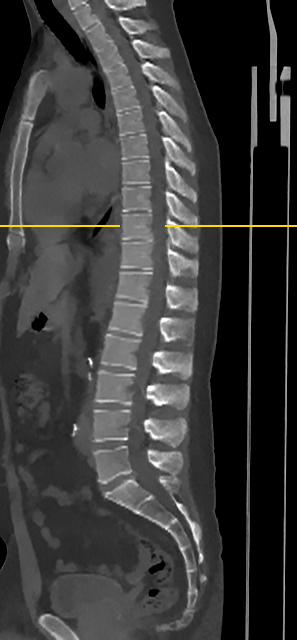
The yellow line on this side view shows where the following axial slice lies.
Level: T10.
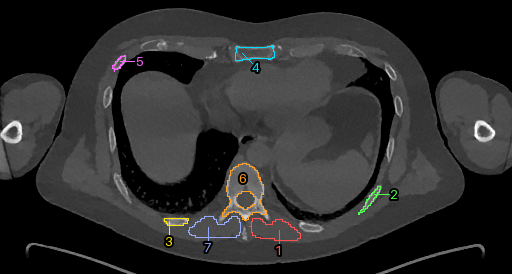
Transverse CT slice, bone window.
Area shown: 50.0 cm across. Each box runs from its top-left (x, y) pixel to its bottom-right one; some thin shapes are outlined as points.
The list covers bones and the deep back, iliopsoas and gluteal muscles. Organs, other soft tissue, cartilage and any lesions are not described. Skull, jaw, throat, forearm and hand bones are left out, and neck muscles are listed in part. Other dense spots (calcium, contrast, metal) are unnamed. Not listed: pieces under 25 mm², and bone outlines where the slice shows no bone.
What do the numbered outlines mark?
1: left deep back muscles
2: left 9th rib
3: right 10th rib
4: sternum
5: right 6th rib
6: T10 vertebra
7: right deep back muscles
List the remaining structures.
Part of T9: (242, 230) to (246, 239)
Left 5th rib: (344, 44) to (365, 57)
Left 6th rib: (385, 64) to (396, 80)
Left 7th rib: (394, 96) to (402, 117)
Left 8th rib: (386, 138) to (393, 161)
Left 10th rib: (297, 221) to (323, 231)
Right 5th rib: (140, 39) to (163, 51)
Right 7th rib: (103, 87) to (111, 108)
Right 8th rib: (109, 127) to (116, 152)
Right 9th rib: (114, 175) to (131, 203)
Left humerus: (474, 120) to (495, 142)
Right humerus: (0, 120) to (22, 143)